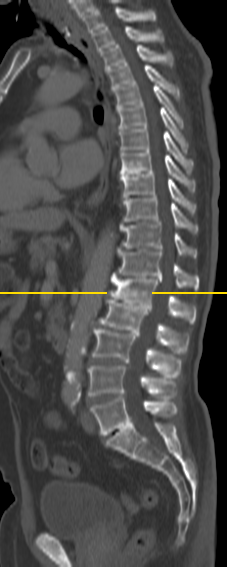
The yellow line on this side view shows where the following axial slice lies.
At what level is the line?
The line runs through the body of L1.
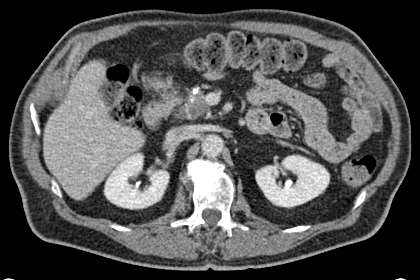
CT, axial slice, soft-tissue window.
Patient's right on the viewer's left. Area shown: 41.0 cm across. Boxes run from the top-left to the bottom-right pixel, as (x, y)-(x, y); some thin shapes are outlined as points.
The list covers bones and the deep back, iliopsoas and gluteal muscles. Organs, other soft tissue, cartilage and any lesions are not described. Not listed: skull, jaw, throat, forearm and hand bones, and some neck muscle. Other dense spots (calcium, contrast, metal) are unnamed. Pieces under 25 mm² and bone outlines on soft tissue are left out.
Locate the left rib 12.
At (286, 227)-(308, 232).
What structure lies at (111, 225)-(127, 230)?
Right rib 12.
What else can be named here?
Right psoas muscle: (174, 191)-(184, 210)
Right paraspinal muscles: (131, 230)-(204, 256)
Right rib 11: (52, 180)-(59, 195)
Left psoas muscle: (239, 200)-(245, 209)
Left paraspinal muscles: (219, 228)-(284, 256)
Left rib 11: (354, 191)-(365, 207)
Right rib 10: (31, 110)-(37, 130)
L1: (172, 168)-(247, 235)